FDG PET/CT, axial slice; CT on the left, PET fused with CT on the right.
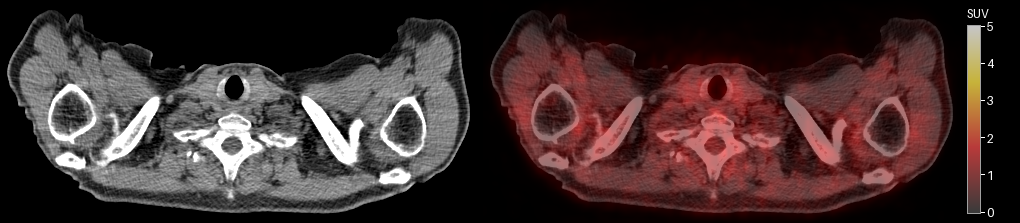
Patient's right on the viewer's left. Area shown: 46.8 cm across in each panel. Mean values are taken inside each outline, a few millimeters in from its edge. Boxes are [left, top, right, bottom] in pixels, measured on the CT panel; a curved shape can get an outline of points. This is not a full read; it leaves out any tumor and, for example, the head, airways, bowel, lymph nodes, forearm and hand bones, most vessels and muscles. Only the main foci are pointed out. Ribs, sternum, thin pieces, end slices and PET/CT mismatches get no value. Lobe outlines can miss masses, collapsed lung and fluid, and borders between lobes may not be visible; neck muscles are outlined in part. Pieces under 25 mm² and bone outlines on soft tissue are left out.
Lower neck and top of the chest.
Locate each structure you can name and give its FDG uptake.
[{"structure": "left thyroid lobe", "location": "[253, 96, 259, 106]"}, {"structure": "left deep back muscles", "location": "[237, 158, 267, 190]", "uptake": "SUVmean about 1.1"}, {"structure": "right deep back muscles", "location": "[192, 157, 221, 187]", "uptake": "SUVmean about 1.0"}, {"structure": "left clavicle", "location": "outline 302,96 320,107 348,147 360,154 358,161 348,164 335,155 304,107", "uptake": "SUVmean about 1.0"}, {"structure": "right clavicle", "location": "outline 155,96 159,97 159,103 132,148 102,165 98,164 97,161 103,158 103,145 118,137", "uptake": "SUVmean about 1.1"}, {"structure": "left humerus", "location": "[380, 96, 426, 156]", "uptake": "SUVmean about 0.5"}, {"structure": "right humerus", "location": "[48, 83, 96, 142]", "uptake": "SUVmean about 0.5"}, {"structure": "left scapula", "location": "[380, 168, 408, 183] and [347, 119, 362, 152]", "uptake": "SUVmean about 0.8"}, {"structure": "right scapula", "location": "[57, 152, 84, 169] and [111, 113, 121, 138]", "uptake": "SUVmean about 0.7"}, {"structure": "vertebrae (parts of three levels)", "location": "[218, 114, 250, 131] and outline 220,131 231,134 221,143 222,150 229,155 236,154 243,147 243,141 235,134 247,132 252,140 264,146 264,150 248,154 239,163 233,181 226,177 225,166 214,151 198,145 198,140 211,138 and [194, 152, 202, 161]", "uptake": "SUVmean about 1.3"}, {"structure": "right rib", "location": "[174, 130, 208, 140]"}, {"structure": "left rib", "location": "[259, 134, 294, 147]"}]